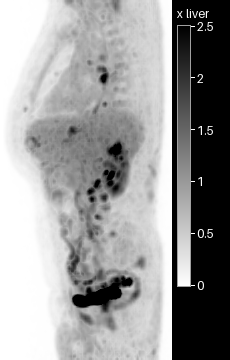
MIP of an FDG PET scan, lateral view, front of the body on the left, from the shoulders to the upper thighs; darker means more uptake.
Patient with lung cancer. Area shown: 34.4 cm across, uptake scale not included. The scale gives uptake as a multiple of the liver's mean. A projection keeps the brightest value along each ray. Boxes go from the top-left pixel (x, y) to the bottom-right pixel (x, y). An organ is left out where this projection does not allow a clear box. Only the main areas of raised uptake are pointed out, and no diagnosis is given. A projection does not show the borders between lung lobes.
From top to bottom:
- Liver: (25, 105) to (145, 203); projected value about 1.1 x the liver's mean
- Urinary bladder: (71, 282) to (122, 310); peak above 2.5 times the liver's mean, the top of the scale
- Kidney region: (96, 134) to (132, 198); peak above 2.5 times the liver's mean, the top of the scale
Focal uptake at the level of the chest, at (98, 72) to (109, 85): peak above 2.5 times the liver's mean, the top of the scale. Focal uptake at the level of the abdomen, at (87, 187) to (94, 195): peak above 2.5 times the liver's mean, the top of the scale. A focus of increased uptake lies at the level of the chest, at (97, 67) to (107, 73); peak uptake 2.0 times the liver's mean.
Further areas of uptake project over the abdomen or pelvis at (112, 277) to (133, 288) and (92, 179) to (101, 188); brightest of these: peak above 2.5 times the liver's mean, the top of the scale.